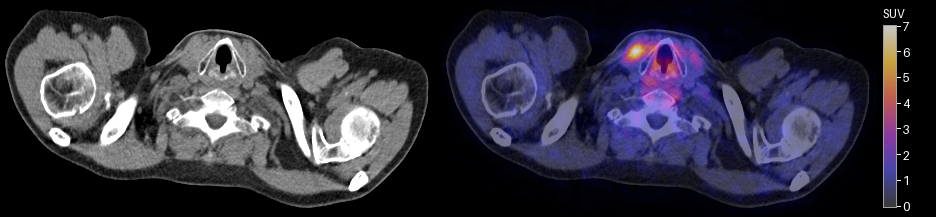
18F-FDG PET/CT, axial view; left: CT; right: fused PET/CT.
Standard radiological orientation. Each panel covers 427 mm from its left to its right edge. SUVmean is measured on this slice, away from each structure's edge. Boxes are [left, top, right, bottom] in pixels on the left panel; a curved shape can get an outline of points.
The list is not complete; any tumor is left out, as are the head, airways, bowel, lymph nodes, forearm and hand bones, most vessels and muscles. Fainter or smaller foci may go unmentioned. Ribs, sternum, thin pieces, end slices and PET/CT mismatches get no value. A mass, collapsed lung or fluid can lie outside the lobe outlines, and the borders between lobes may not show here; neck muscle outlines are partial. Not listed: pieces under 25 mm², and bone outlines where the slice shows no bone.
Lower neck and top of the chest.
On this slice:
- Left deep back muscles: [218, 135, 248, 161]; SUVmean about 0.8
- Right deep back muscles: [174, 130, 203, 155]; SUVmean about 1.1
- Left clavicle: outline 282,84 289,86 298,100 310,156 298,143 284,101; SUVmean about 0.4
- Right clavicle: [100, 97, 135, 145]; SUVmean about 0.5
- Left humerus: [340, 107, 379, 152]; SUVmean about 0.5
- Right humerus: [40, 62, 95, 117]; SUVmean about 0.5
- Left scapula: [312, 128, 362, 163] and [349, 171, 367, 190]; SUVmean about 0.7
- Right scapula: [50, 128, 69, 146] and [105, 93, 110, 107]; SUVmean about 0.5
- Vertebrae (parts of two levels): [200, 90, 233, 109] and [174, 109, 256, 141]; SUVmean about 1.4
- Right rib: [167, 109, 179, 118]
- Left rib: [251, 116, 269, 128]
Increased uptake in the lower neck, near the midline, next to the spine covers [182, 41, 239, 103] (peak over SUV 7, where the scale ends). Focal uptake in the lower neck, left of the midline, at [230, 44, 241, 57]: peak SUV 3.3 in this picture. A focus of increased uptake lies in the lower neck, left of the midline, at [249, 52, 257, 63]; peak SUV 3.1 in this picture.